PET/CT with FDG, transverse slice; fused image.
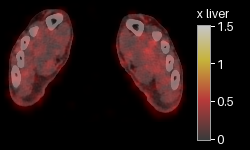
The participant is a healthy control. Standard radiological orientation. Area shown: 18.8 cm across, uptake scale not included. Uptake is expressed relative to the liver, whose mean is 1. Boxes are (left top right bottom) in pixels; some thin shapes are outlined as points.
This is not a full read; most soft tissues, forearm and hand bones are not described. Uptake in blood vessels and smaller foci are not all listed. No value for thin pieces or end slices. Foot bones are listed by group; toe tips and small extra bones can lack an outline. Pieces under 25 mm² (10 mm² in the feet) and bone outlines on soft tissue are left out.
Ankle or foot level.
Anatomy and uptake:
- Left metatarsals: outline 154,31 159,32 168,44 173,65 178,72 178,84 174,90 166,68 165,55 160,43 153,38 and (126 19 143 36); about 0.1 x liver
- Right metatarsals: outline 35,26 38,28 24,51 20,81 15,87 11,72 16,55 22,38 and (45 13 62 30); about 0.1 x liver